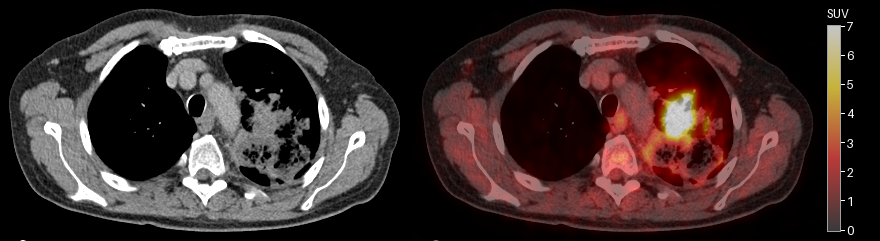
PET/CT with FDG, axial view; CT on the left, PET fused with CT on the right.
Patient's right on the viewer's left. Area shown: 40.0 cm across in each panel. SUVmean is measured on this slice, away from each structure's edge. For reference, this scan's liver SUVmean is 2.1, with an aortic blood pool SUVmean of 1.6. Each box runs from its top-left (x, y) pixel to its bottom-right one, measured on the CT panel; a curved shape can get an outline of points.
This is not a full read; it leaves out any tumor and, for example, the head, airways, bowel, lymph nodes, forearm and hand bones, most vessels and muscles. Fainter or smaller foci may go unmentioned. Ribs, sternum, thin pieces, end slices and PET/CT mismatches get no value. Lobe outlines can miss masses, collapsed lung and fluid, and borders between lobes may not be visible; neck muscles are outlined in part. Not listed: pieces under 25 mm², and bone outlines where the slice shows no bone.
Thoracic level.
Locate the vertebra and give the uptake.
At (189, 135) to (223, 174) and (183, 179) to (225, 202); mean SUV 2.4.
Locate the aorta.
At (209, 86) to (239, 128).
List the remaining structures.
Upper lobe of the left lung: outline (250, 43) (262, 43) (282, 52) (302, 72) (310, 86) (316, 100) (318, 120) (317, 146) (312, 156) (312, 148) (300, 140) (306, 134) (304, 131) (307, 134) (313, 127) (313, 122) (301, 111) (302, 107) (298, 108) (293, 102) (292, 93) (283, 82) (253, 82) (245, 89) (242, 84) (239, 85) (242, 88) (234, 84) (224, 63) (224, 55) and (240, 167) to (268, 184) and (296, 165) to (307, 176); mean SUV 0.8, well below the liver
Left ribs: (244, 31) to (285, 53) and (318, 99) to (326, 128) and (303, 159) to (322, 187)
Left scapula: outline (359, 131) (364, 134) (364, 142) (348, 153) (339, 174) (314, 195) (308, 208) (303, 208) (315, 190) (326, 184) (340, 169) (349, 140); mean SUV 1.3
Upper lobe of the right lung: (89, 46) to (194, 179); mean SUV 0.3, well below the liver
Right scapula: outline (47, 122) (60, 127) (61, 152) (68, 166) (85, 186) (104, 199) (105, 204) (73, 197) (78, 188) (77, 181) (62, 160) (57, 140) (45, 131); mean SUV 1.1
Right ribs: (100, 42) to (137, 81) and (81, 123) to (89, 153) and (181, 155) to (186, 163) and (103, 174) to (136, 190)
Right paraspinal muscles: (158, 188) to (200, 211); mean SUV 1.5
Sternum: (175, 36) to (229, 53)
Left paraspinal muscles: (210, 191) to (246, 215); mean SUV 1.4
An area of increased uptake lies in the chest, left of the midline, covering (228, 88) to (286, 163); peak above the display maximum of SUV 7. There is a focus of increased uptake in the chest, left of the midline (SUV up to 4.5 here), at (289, 111) to (297, 135). Focal uptake in the chest, near the midline, at (203, 113) to (212, 126): SUV up to 3.4 here. A focus of increased uptake lies in the chest, left of the midline, next to the upper lobe of the left lung and a left rib, at (304, 154) to (310, 166); SUV up to 3.3 here.